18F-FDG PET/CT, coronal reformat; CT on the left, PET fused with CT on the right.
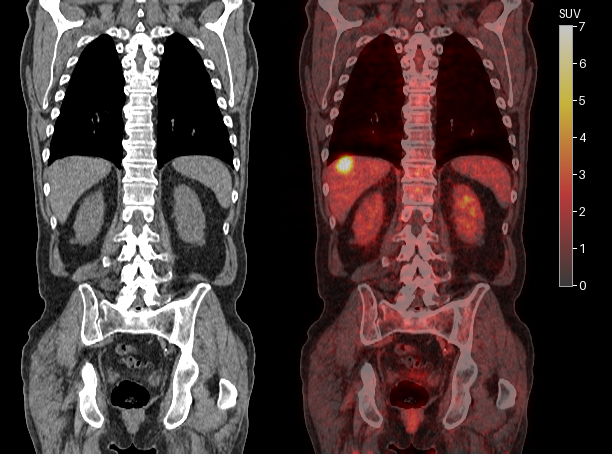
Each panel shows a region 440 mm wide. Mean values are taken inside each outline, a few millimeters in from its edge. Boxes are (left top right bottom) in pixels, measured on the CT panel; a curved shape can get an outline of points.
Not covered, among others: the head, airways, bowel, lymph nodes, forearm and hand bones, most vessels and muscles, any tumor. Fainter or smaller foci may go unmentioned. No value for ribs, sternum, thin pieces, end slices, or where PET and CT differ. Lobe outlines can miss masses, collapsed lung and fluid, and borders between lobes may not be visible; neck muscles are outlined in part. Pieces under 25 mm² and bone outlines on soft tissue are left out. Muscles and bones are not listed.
The plane lies in the back part of the trunk.
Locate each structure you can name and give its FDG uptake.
Outlined structures:
- Left kidney: (174 186 204 241); mean SUV 2.4
- Right kidney: (74 191 103 243); mean SUV 2.2
- Liver: (48 158 110 220); mean SUV 2.2
- Lower lobe of the left lung: (158 45 232 168); mean SUV 0.5
- Lower lobe of the right lung: (48 47 124 168); mean SUV 0.5
- Upper lobe of the left lung: (166 36 196 53)
- Upper lobe of the right lung: (85 36 114 52)
- Spleen: (172 156 231 207); mean SUV 1.9
Increased uptake in or close to the left kidney lies at (186 197 187 200); SUV up to 4.2 here.
A focus of increased uptake lies in the chest, right of the midline, next to the liver and the lower lobe of the right lung, at (57 156 73 173); peak above the display maximum of SUV 7.